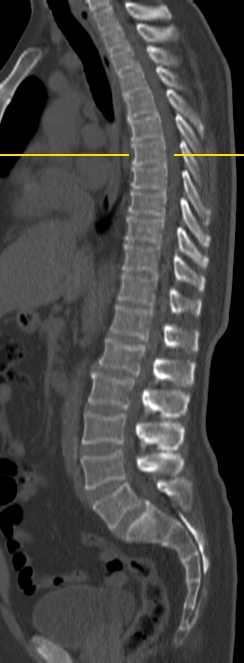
The yellow line on this side view shows where the following axial slice lies.
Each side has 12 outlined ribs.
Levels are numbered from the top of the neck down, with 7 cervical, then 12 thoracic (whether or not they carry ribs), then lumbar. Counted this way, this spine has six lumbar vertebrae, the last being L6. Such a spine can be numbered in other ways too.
Level: T7.
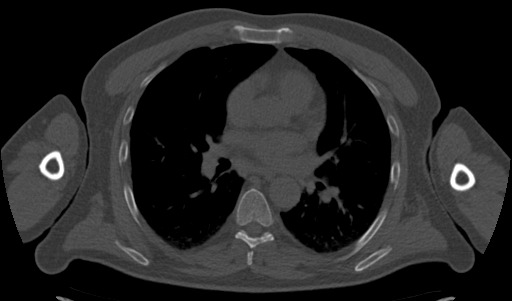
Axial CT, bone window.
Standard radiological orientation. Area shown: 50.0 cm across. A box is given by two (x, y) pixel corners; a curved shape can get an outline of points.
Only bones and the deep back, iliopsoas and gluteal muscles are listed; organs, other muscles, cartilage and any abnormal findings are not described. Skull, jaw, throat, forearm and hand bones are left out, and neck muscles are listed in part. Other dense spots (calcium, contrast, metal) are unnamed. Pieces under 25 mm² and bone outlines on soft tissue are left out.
Part of T6: (248, 251)-(253, 264). The T7 vertebra is at (237, 190)-(271, 226) and (235, 231)-(273, 247). Left rib 4 at (354, 70)-(379, 95). Left rib 5: (388, 116)-(397, 136). Left rib 6: (391, 162)-(399, 190). Left rib 7 at outline (383, 211) (385, 211) (384, 219) (367, 242) (347, 258) (338, 259) (347, 256) (355, 249) (358, 240) (365, 235). Right rib 4 at (141, 66)-(163, 85). Right rib 5: (123, 108)-(133, 124). Right rib 6 at (120, 142)-(126, 165). Right rib 7: (124, 186)-(140, 226). The sternum is at (239, 27)-(282, 43). Left humerus: (449, 162)-(475, 191). Right humerus at (39, 150)-(64, 180). The left scapula is at outline (387, 246) (390, 247) (390, 250) (382, 257) (361, 270) (355, 269) (359, 262). Right scapula: (117, 242)-(148, 264). The left paraspinal muscles are at (257, 245)-(296, 270). The right paraspinal muscles are at (208, 242)-(245, 267).